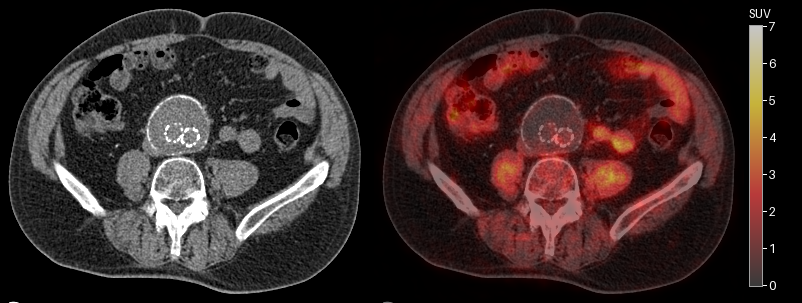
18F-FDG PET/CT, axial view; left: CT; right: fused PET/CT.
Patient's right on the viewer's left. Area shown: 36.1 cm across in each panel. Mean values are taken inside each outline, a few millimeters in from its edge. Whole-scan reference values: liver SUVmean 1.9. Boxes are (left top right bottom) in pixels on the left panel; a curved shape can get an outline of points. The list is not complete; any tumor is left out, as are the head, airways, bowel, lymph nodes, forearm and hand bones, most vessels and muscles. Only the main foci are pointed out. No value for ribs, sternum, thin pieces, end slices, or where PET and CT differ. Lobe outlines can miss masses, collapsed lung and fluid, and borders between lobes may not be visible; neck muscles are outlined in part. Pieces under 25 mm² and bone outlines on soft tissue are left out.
Lower abdomen, at the iliac crests.
The aorta is at (151 96 209 154), SUVmean 0.8, below the liver. Inferior vena cava: (142 140 159 155). Left deep back muscles (185 221 233 268): SUVmean 1.0. The right deep back muscles are at (107 215 167 263), SUVmean 1.2. Left gluteus medius outline 310,195 315,198 312,206 295,222 270,234 257,232 280,210: SUVmean 0.8. Left psoas, (211 161 255 195), SUVmean 3.1. Right psoas (119 150 149 195): SUVmean 2.7. Left ilium, outline 321,162 328,162 328,173 322,184 278,208 245,239 238,239 235,232 252,209 293,188, SUVmean 1.3. Right ilium, outline 54,162 90,192 104,214 94,214 82,207 60,181, SUVmean 0.9. Vertebrae (parts of two levels) (151 159 204 254) and (195 203 207 216): SUVmean 1.8.